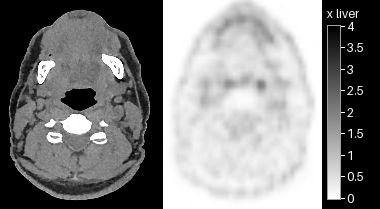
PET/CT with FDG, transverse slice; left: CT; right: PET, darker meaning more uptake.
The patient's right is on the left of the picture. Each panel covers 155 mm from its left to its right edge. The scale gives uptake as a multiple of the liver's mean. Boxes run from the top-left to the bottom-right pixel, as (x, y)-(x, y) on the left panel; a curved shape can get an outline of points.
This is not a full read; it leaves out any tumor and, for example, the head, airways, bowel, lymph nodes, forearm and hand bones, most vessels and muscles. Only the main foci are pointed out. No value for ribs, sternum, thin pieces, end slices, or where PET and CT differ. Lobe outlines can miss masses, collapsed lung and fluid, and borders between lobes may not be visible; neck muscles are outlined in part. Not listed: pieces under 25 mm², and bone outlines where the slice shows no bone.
Level of the middle cervical spine.
[{"structure": "cervical vertebrae (parts of two levels)", "location": "(63, 116)-(90, 134) and (47, 132)-(61, 139) and (90, 132)-(105, 142)", "uptake": "mean uptake 0.7 times the liver's"}]
Focal uptake at the level of the middle of the neck, left of the midline, in front of the spine, at (93, 80)-(102, 89): peak uptake 2.0 times the liver's mean. Focal uptake at the level of the middle of the neck, over 4 cm in front of the spine, near the midline, at (54, 15)-(83, 34): peak uptake 1.8 times the liver's mean. A focus of increased uptake lies at the level of the middle of the neck, right of the midline, in front of the spine, at (61, 80)-(71, 87); peak uptake 1.8 times the liver's mean. There is a focus of increased uptake at the level of the middle of the neck, over 4 cm in front of the spine (peak uptake 1.7 times the liver's mean), at (89, 18)-(109, 41).